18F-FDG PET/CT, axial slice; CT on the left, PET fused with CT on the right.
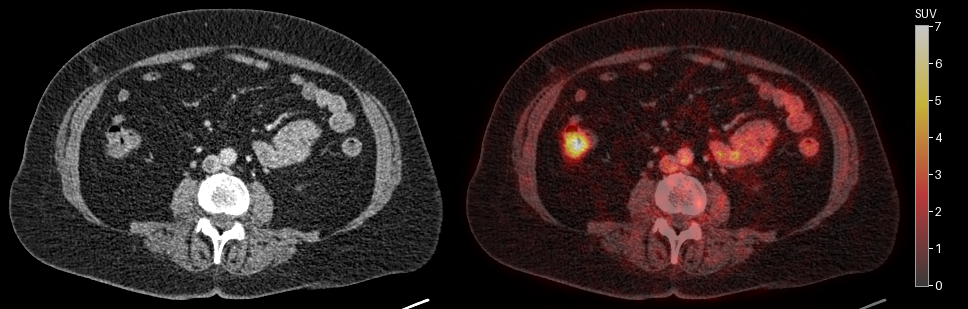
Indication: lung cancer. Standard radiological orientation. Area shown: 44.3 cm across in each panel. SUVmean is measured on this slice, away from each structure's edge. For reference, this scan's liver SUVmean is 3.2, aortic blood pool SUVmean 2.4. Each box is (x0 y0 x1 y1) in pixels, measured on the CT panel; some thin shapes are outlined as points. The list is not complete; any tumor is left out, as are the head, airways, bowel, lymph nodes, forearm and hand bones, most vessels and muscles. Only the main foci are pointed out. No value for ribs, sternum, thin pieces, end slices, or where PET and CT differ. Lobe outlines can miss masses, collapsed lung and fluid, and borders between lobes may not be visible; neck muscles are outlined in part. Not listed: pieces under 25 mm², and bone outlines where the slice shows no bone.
The slice passes through the abdomen.
Aorta: (219 148 235 164). Inferior vena cava (202 154 220 172): SUVmean 2.6, below the liver. The left deep back muscles are at (226 234 289 273), SUVmean 0.9. Right deep back muscles (147 230 209 269): SUVmean 0.9. Left psoas, (250 183 271 222), SUVmean 1.7. Right psoas, (172 179 197 215), SUVmean 1.0. The vertebrae (parts of two levels) are at (199 173 248 213) and (195 219 208 232) and (235 223 245 238) and outline 206,225 209,225 219,236 233,228 237,230 238,235 235,238 227,239 223,243 217,262 212,237 202,232 202,228.
Further areas of uptake in the abdomen or pelvis: (110 136 128 153); peak above SUV 7, the top of the scale.